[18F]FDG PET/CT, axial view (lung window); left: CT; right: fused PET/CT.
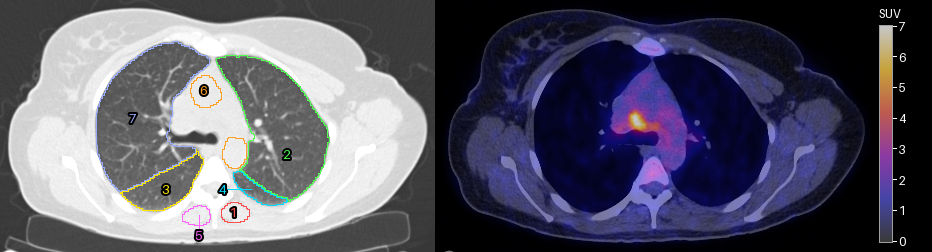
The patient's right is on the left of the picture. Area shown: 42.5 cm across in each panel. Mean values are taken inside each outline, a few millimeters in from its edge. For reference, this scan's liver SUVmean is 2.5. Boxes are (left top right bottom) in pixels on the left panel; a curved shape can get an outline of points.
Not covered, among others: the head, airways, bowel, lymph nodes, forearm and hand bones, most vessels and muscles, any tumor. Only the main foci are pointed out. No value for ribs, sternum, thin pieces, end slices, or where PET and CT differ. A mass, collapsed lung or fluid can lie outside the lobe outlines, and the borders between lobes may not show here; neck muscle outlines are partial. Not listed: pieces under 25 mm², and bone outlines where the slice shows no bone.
Thoracic level.
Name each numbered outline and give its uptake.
1: left deep back muscles, SUVmean 0.8
2: left upper lobe, SUVmean 0.6, well below the liver
3: right lower lobe, SUVmean 0.6, well below the liver
4: left lower lobe
5: right deep back muscles, SUVmean 1.1
6: aorta, SUVmean 1.8, below the liver
7: right upper lobe, SUVmean 0.6, well below the liver
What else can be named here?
Left scapula: outline 369,144 373,144 374,148 359,158 353,176 328,204 323,215 316,220 307,220 305,218 317,210 348,179 354,169 357,149
Right scapula: outline 65,156 74,160 81,184 93,200 113,217 112,220 108,222 105,215 83,192 75,172 64,165 62,159
Sternum: (195 37 224 56)
Vertebrae (parts of two levels): (197 157 229 184) and (199 191 210 196) and outline 228,192 232,196 216,211 214,227 210,206 201,201 194,201 194,198 198,195 199,197 212,197 215,200; SUVmean 2.3
Right ribs: (93 75 110 108) and (91 152 103 179) and outline 196,182 198,185 197,191 177,214 165,218 154,217 185,199 and (113 194 133 211)
Left ribs: (265 57 300 84) and (328 125 335 142) and (319 161 329 182) and (284 194 309 211)
There is a focus of increased uptake in the chest, near the midline (peak above SUV 7, the top of the scale), at (189 110 219 131).